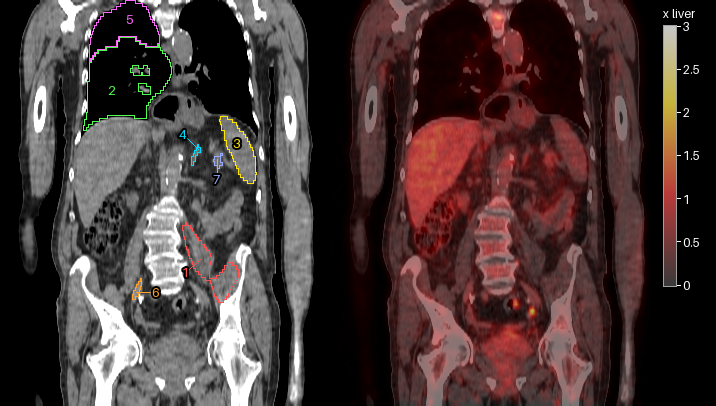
PET/CT with FDG, coronal view; left: CT; right: fused PET/CT.
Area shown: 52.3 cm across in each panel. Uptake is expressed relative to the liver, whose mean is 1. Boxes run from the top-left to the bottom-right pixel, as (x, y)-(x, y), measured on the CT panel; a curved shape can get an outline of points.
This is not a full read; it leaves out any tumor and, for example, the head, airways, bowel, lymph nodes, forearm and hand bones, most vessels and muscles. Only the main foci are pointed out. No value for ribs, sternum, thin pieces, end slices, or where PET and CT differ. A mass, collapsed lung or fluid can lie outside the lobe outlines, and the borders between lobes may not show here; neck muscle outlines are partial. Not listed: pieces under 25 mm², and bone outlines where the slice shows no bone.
The plane lies in the middle of the trunk.
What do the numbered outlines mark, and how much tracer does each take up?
1: left iliopsoas, mean uptake 0.3 times the liver's
2: right lower lobe, mean uptake 0.2 times the liver's
3: spleen, mean uptake 0.6 times the liver's
4: left adrenal gland
5: right upper lobe, mean uptake 0.2 times the liver's
6: right iliac vein
7: pancreas
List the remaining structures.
Right adrenal gland: (141, 144)-(150, 155)
Urinary bladder: (154, 331)-(190, 355); peak uptake 1.3 times the liver's mean
Liver: (74, 119)-(149, 227) and (153, 131)-(163, 140); mean uptake on this slice 1.1 times the whole liver's mean
Left lower lobe: (189, 47)-(256, 133); mean uptake 0.2 times the liver's
Left upper lobe: (180, 0)-(247, 80); mean uptake 0.2 times the liver's
Aorta: (173, 31)-(192, 65) and (166, 150)-(182, 186); mean uptake 0.7 times the liver's
Left iliac vein: (190, 281)-(208, 305)
Portal and splenic vein: (214, 153)-(219, 155)
Left gluteus medius: (246, 256)-(268, 355); mean uptake 0.3 times the liver's
Right gluteus medius: (67, 275)-(87, 358); mean uptake 0.3 times the liver's
Left gluteus minimus: (239, 300)-(256, 355); mean uptake 0.2 times the liver's
Right gluteus minimus: (84, 300)-(99, 349); mean uptake 0.3 times the liver's
Right iliopsoas: outline (140, 219) (143, 222) (143, 230) (141, 234) (139, 274) (135, 286) (122, 300) (121, 308) (113, 308) (104, 299) (99, 299) (98, 296) (92, 293) (87, 283) (87, 275) (89, 272) (96, 272) (100, 290) (104, 290) (105, 287) (116, 287) (119, 290) (123, 286) (124, 262) (131, 243) (131, 237); mean uptake 0.3 times the liver's
Left ilium and acetabulum: outline (241, 244) (245, 244) (250, 250) (245, 259) (245, 277) (238, 306) (239, 324) (244, 343) (241, 343) (240, 346) (239, 343) (233, 343) (232, 339) (221, 339) (212, 353) (212, 361) (209, 364) (207, 347) (221, 321) (221, 303) (232, 296) (240, 280) (241, 265) (238, 264) (236, 256); mean uptake 0.5 times the liver's
Left inferior pubic (ischiopubic) ramus: (185, 375)-(194, 389)
Right ilium and acetabulum: outline (81, 256) (86, 256) (88, 259) (86, 275) (88, 289) (98, 300) (103, 300) (104, 303) (108, 303) (109, 306) (117, 309) (126, 327) (130, 328) (132, 333) (138, 337) (141, 344) (141, 361) (136, 361) (136, 350) (129, 343) (120, 343) (119, 339) (115, 339) (114, 343) (102, 343) (103, 328) (95, 306) (92, 305) (84, 293) (81, 272) (76, 268) (70, 274) (73, 265); mean uptake 0.4 times the liver's
Right inferior pubic (ischiopubic) ramus: (155, 378)-(164, 389)
Sacrum: (160, 287)-(179, 293)
Left femur: (213, 337)-(260, 405); mean uptake 0.3 times the liver's
Right femur: (87, 337)-(138, 405); mean uptake 0.3 times the liver's
Left humerus: (284, 97)-(295, 140); mean uptake 0.1 times the liver's
Right humerus: (34, 87)-(45, 133); mean uptake 0.1 times the liver's
Left scapula: (251, 0)-(265, 18)
Right scapula: outline (59, 0) (70, 0) (75, 6) (80, 6) (81, 3) (86, 3) (87, 0) (97, 0) (97, 2) (91, 2) (90, 5) (84, 5) (83, 8) (80, 8) (76, 12) (74, 27) (64, 33) (61, 25) (67, 16); mean uptake 0.3 times the liver's
Vertebrae (parts of six levels): (144, 0)-(159, 5) and (169, 0)-(185, 2) and (155, 9)-(162, 15) and (157, 12)-(173, 33) and (158, 197)-(179, 214) and (146, 215)-(179, 236) and (145, 240)-(181, 258) and (149, 262)-(183, 283); mean uptake 0.7 times the liver's
Right ribs: (139, 0)-(143, 2) and (89, 12)-(97, 24) and (153, 12)-(154, 18) and (85, 31)-(89, 40) and (83, 47)-(87, 58) and (82, 69)-(86, 83) and (82, 100)-(86, 115) and (75, 131)-(80, 143) and (70, 169)-(72, 180)
Left ribs: (228, 0)-(236, 8) and (176, 12)-(179, 18) and (237, 16)-(242, 24) and (244, 31)-(248, 43) and (247, 50)-(250, 61) and (249, 81)-(252, 96) and (253, 112)-(258, 127) and (260, 147)-(263, 158)